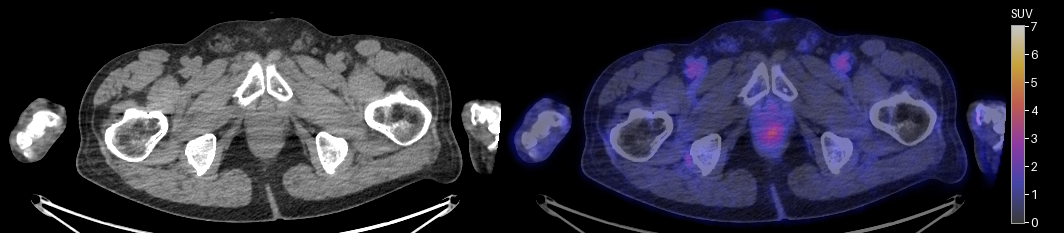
PET/CT with FDG, axial view; left: CT; right: fused PET/CT.
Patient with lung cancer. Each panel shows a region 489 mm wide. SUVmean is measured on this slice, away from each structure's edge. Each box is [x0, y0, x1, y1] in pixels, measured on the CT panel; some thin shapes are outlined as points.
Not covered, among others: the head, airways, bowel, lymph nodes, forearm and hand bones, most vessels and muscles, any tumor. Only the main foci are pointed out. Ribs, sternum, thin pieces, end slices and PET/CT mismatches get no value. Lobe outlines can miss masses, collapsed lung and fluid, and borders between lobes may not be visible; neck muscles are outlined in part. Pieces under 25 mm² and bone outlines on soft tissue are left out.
The slice passes through the pelvis.
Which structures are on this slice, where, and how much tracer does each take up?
Structures:
Left gluteus maximus: [286, 143, 434, 198]; mean SUV 0.7
Right gluteus maximus: [117, 164, 248, 205]; mean SUV 0.7
Left iliopsoas muscle: [350, 66, 382, 95]; mean SUV 0.8
Right iliopsoas muscle: [149, 76, 178, 106]; mean SUV 0.7
Left ischium: [316, 132, 347, 173]; mean SUV 1.0
Left pubis: [266, 64, 291, 101]; mean SUV 0.8
Right ischium: [185, 134, 215, 175]; mean SUV 1.0
Right pubis: [235, 63, 264, 104]; mean SUV 0.9
Left femur: [364, 91, 431, 145]; mean SUV 0.4
Right femur: [105, 108, 167, 161]; mean SUV 0.4